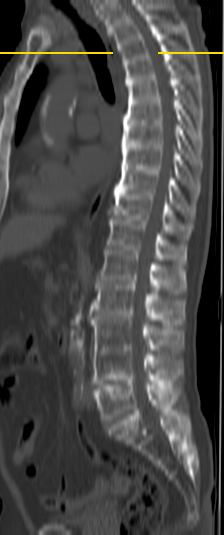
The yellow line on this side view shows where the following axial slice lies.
The line crosses the T4 vertebral body.
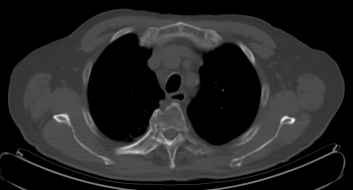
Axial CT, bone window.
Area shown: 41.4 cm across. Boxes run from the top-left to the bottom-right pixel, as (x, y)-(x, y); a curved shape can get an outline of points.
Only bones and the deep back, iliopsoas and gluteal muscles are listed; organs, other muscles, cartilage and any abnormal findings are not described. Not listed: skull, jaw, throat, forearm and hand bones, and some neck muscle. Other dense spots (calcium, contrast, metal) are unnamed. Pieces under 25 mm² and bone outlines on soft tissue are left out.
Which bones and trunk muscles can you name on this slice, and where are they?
Anatomy:
T4 vertebra: (153, 103)-(185, 130) and (162, 140)-(183, 167)
Part of T5: outline (160, 132) (170, 141) (179, 134) (183, 139) (170, 143) (162, 142) (147, 153) (142, 153) (143, 147) and (186, 146)-(197, 153)
Left 2nd rib: (239, 43)-(255, 64)
Left 3rd rib: (261, 85)-(268, 105)
Left 4th rib: (235, 126)-(258, 146)
Right 2nd rib: (110, 28)-(131, 41)
Right 3rd rib: (83, 63)-(90, 84)
Right 4th rib: (83, 109)-(96, 134)
Right 5th rib: outline (151, 128) (154, 128) (154, 133) (149, 138) (150, 141) (140, 149) (140, 152) (115, 151) (115, 149) (138, 143) (147, 135)
Sternum: (154, 22)-(208, 42)
Left scapula: outline (284, 115) (293, 117) (294, 121) (290, 124) (283, 124) (275, 137) (260, 149) (248, 154) (239, 165) (230, 164) (234, 158) (256, 149) (269, 140) (276, 133) (280, 119)
Right scapula: outline (61, 113) (68, 115) (76, 137) (84, 145) (112, 162) (106, 163) (102, 158) (91, 154) (83, 147) (74, 137) (70, 126) (58, 122) (53, 117)
Left deep back muscles: (176, 148)-(198, 163)
Right deep back muscles: (146, 148)-(167, 164)